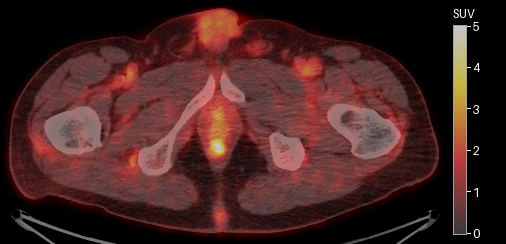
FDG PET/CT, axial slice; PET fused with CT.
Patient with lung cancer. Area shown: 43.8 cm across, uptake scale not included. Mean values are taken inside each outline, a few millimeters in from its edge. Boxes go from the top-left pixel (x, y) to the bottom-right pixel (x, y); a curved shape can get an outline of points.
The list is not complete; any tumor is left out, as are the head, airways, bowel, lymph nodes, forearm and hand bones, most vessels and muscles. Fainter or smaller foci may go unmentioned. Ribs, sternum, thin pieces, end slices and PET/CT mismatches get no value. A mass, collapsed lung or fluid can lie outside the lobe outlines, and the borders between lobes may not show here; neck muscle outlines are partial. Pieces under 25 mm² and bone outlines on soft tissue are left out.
Pelvic level.
Anatomy and uptake:
- Left femoral artery: (311, 61) to (318, 69)
- Left gluteus maximus: (241, 158) to (369, 213); mean SUV 0.7
- Right gluteus maximus: (43, 156) to (195, 207); mean SUV 0.7
- Left iliopsoas muscle: (326, 68) to (353, 96); mean SUV 0.8
- Right iliopsoas muscle: (91, 91) to (109, 111); mean SUV 0.7
- Left ischium: (269, 133) to (303, 170); mean SUV 0.9
- Left pubis: (220, 72) to (244, 105); mean SUV 0.9
- Right ischium and pubis: outline (210, 76) (214, 82) (213, 92) (175, 133) (167, 170) (158, 175) (144, 173) (138, 164) (140, 151) (157, 143) (174, 128); mean SUV 0.9
- Left femur: (326, 103) to (399, 158); mean SUV 0.4
- Right femur: (44, 107) to (100, 154); mean SUV 0.5
There is increased uptake outside the named organs at (213, 142) to (222, 151) (peak above the display maximum of SUV 5).